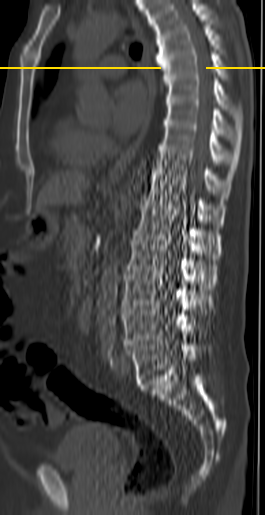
Sagittal CT along the spine; the yellow line, broken over the vertebra, marks the level of the next picture.
The slice is at T7.
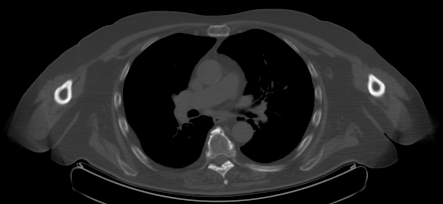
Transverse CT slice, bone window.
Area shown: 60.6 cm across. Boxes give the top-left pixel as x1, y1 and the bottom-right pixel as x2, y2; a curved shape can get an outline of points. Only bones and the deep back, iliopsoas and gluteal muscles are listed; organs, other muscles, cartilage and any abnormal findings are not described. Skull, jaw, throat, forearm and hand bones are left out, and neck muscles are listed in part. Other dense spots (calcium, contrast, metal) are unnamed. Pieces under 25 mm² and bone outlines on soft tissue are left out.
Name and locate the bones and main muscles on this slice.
Labeled structures:
- T7 vertebra: x1=208 y1=132 x2=232 y2=158 and x1=208 y1=164 x2=233 y2=176
- Part of T8: x1=223 y1=161 x2=230 y2=164
- Left 3rd rib: x1=285 y1=40 x2=299 y2=52
- Left 4th rib: x1=308 y1=64 x2=316 y2=76
- Left 5th rib: x1=315 y1=87 x2=321 y2=101
- Left 6th rib: x1=312 y1=111 x2=320 y2=126
- Left 7th rib: x1=295 y1=136 x2=311 y2=157
- Left 8th rib: x1=244 y1=163 x2=282 y2=171 and x1=233 y1=156 x2=237 y2=162
- Right 3rd rib: x1=141 y1=39 x2=155 y2=50
- Right 4th rib: x1=120 y1=64 x2=128 y2=80
- Right 5th rib: x1=114 y1=93 x2=120 y2=108
- Right 6th rib: x1=119 y1=119 x2=128 y2=137
- Right 7th rib: x1=132 y1=147 x2=152 y2=168
- Sternum: x1=207 y1=25 x2=229 y2=36
- Left humerus: x1=367 y1=73 x2=384 y2=96
- Right humerus: x1=54 y1=79 x2=72 y2=104
- Left scapula: x1=301 y1=150 x2=322 y2=169
- Right scapula: x1=116 y1=155 x2=136 y2=174
- Left deep back muscles: x1=228 y1=170 x2=256 y2=181
- Right deep back muscles: x1=190 y1=171 x2=220 y2=184